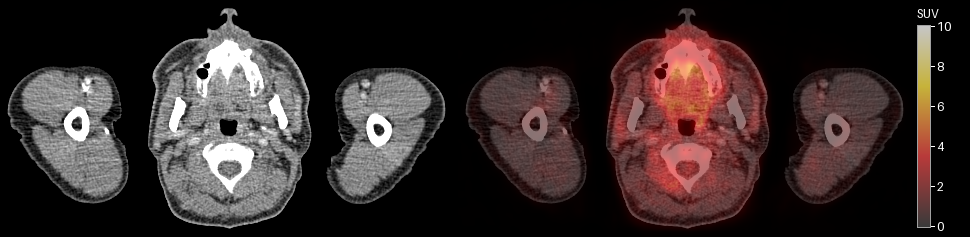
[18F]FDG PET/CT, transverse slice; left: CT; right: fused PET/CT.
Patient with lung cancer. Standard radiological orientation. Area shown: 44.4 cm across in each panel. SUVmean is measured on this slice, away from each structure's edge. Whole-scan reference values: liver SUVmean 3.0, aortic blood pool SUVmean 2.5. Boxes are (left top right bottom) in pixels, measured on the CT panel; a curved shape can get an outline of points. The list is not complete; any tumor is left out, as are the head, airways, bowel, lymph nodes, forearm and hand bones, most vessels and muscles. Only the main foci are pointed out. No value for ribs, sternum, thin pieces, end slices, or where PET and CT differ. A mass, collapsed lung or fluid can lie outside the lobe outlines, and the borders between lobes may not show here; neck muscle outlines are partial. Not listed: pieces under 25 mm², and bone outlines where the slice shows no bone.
Level of the upper cervical spine.
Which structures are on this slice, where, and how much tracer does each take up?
Structures:
Left humerus: (367 113 391 146); SUVmean 0.8
Right humerus: (64 107 89 140); SUVmean 0.8
Cervical vertebrae (parts of two levels): (203 144 211 158) and (208 144 253 190); SUVmean 2.8
Increased uptake at the level of the upper neck, over 4 cm in front of the spine, near the midline covers (202 61 254 126) (peak SUV 5.6 in this picture).